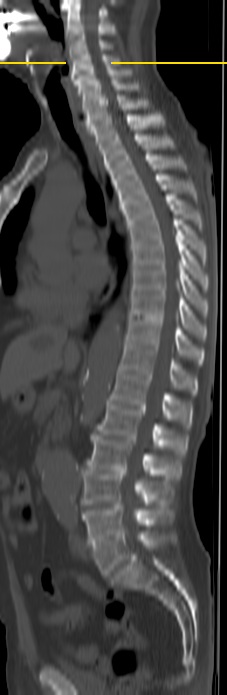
The yellow line on this side view shows where the following axial slice lies.
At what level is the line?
The line runs through the body of C4.
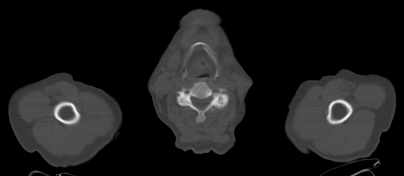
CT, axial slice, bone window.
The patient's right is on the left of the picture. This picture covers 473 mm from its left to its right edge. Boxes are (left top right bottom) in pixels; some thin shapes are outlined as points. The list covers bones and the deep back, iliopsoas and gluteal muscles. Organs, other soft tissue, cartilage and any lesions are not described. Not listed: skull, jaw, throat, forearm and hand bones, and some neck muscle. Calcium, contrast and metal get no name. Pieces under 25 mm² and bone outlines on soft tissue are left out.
C4 at outline 200,82 208,86 211,94 203,98 192,95 189,98 197,109 203,110 211,102 218,103 222,99 218,94 226,95 227,102 221,108 212,105 203,113 204,119 197,122 198,112 188,105 180,105 177,97 182,88 189,89 and (219 88 225 91). The part of C5 is at (212 96 219 102). The left humerus is at (327 99 352 125). Right humerus: (54 101 79 124).